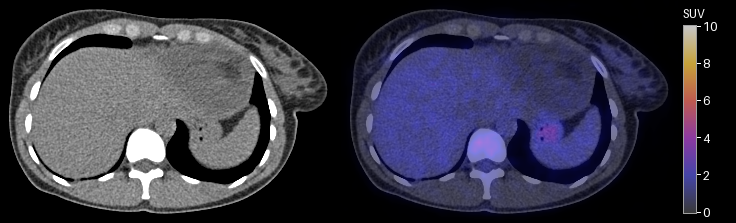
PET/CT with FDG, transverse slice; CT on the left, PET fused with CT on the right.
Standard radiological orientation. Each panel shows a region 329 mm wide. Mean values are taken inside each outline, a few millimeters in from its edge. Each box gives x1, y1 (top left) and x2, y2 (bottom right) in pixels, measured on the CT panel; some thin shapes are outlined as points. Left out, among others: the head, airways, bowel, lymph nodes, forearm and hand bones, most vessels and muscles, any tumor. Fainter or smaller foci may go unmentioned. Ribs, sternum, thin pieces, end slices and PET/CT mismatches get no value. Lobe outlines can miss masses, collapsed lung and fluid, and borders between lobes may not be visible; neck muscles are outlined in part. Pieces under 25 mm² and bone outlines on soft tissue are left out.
Level of the lung bases and upper abdomen.
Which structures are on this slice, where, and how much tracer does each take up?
| Structure | Location | Uptake |
|---|---|---|
| liver | x1=34 y1=46 x2=183 y2=176 | SUVmean 1.6 |
| left lower lobe | outline 258,93 265,96 270,113 268,141 259,162 250,172 230,182 206,181 186,175 172,165 166,150 177,130 177,122 182,123 185,130 186,152 204,170 234,170 250,160 263,132 260,106 251,101 | SUVmean 0.6 |
| right lower lobe | x1=54 y1=53 x2=65 y2=62 | - |
| right middle lobe | x1=63 y1=34 x2=130 y2=52 | - |
| left upper lobe | x1=252 y1=74 x2=263 y2=93 | - |
| spleen | x1=189 y1=110 x2=259 y2=167 | SUVmean 1.7 |
| stomach | x1=187 y1=116 x2=220 y2=141 | SUVmean 2.7 |
| aorta | x1=155 y1=116 x2=176 y2=136 | SUVmean 1.4 |
| inferior vena cava | x1=131 y1=111 x2=137 y2=116 | - |
| left deep back muscles | x1=151 y1=177 x2=213 y2=204 | SUVmean 0.5 |
| right deep back muscles | x1=87 y1=179 x2=140 y2=201 | SUVmean 0.5 |
| vertebra | x1=127 y1=130 x2=164 y2=161 and outline 155,170 161,170 161,175 160,177 153,177 147,182 147,198 142,198 144,194 142,182 137,177 130,177 129,173 130,171 138,171 146,175 | SUVmean 2.3 |
| right ribs | x1=50 y1=39 x2=71 y2=58 and x1=30 y1=82 x2=39 y2=98 and x1=26 y1=114 x2=31 y2=130 and x1=29 y1=146 x2=37 y2=162 and x1=98 y1=174 x2=112 y2=180 and x1=54 y1=176 x2=68 y2=184 | - |
| left ribs | x1=251 y1=56 x2=265 y2=76 and x1=268 y1=99 x2=276 y2=115 and x1=271 y1=125 x2=274 y2=138 and x1=260 y1=150 x2=268 y2=164 and x1=231 y1=176 x2=247 y2=187 and x1=183 y1=176 x2=199 y2=182 | - |